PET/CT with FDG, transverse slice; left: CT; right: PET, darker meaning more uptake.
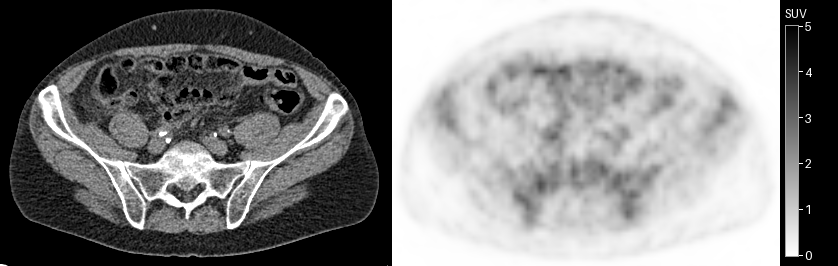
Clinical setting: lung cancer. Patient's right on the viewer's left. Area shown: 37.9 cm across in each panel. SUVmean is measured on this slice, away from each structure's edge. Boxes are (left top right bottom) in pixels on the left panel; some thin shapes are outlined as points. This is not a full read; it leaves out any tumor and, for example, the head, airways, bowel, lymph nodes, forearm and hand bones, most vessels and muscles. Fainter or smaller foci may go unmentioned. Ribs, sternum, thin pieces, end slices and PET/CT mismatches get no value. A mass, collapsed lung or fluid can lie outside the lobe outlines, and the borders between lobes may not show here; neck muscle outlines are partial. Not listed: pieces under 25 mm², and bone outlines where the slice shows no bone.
The slice passes through the pelvis.
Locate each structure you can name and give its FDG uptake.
Left iliac artery at (219 126 232 136). Right iliac artery: (154 125 170 134). Left iliac vein, (203 135 229 154), SUVmean 1.4. The right iliac vein is at (148 137 164 153). Left deep back muscles, (191 203 221 231), SUVmean 0.9. The right deep back muscles are at (148 206 181 231), SUVmean 0.9. The left gluteus maximus is at (253 186 307 219), SUVmean 0.7. The right gluteus maximus is at outline 73,189 87,191 110,206 119,215 119,221 109,221 77,201 71,194, SUVmean 0.7. Left gluteus medius, outline 343,126 349,128 350,134 346,150 339,159 269,199 257,201 260,188 273,172 294,158 326,145, SUVmean 0.9. Right gluteus medius, outline 34,125 41,125 101,172 115,189 116,201 106,201 49,164 37,147, SUVmean 0.9. Left iliopsoas, (234 105 322 157), SUVmean 1.0. The right iliopsoas is at (65 106 147 157), SUVmean 0.9. Left ilium, outline 331,92 341,95 347,105 335,127 318,141 293,151 274,165 259,183 244,218 236,227 228,228 226,205 250,170 251,162 272,160 306,137 322,117, SUVmean 2.1. The right ilium is at outline 51,85 58,89 65,121 73,133 103,157 125,162 125,173 145,203 142,228 134,227 126,218 119,192 106,169 85,148 57,133 46,122 39,94, SUVmean 2.0. The sacrum is at (125 149 249 218), SUVmean 2.2.